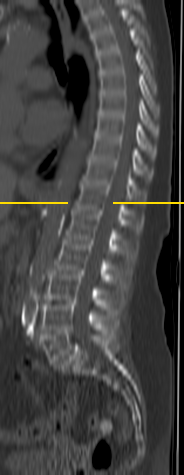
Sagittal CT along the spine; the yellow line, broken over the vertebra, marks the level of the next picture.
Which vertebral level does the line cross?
The slice is at T12.
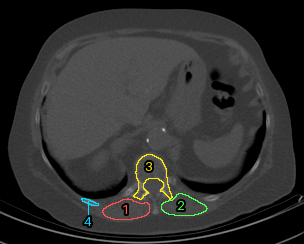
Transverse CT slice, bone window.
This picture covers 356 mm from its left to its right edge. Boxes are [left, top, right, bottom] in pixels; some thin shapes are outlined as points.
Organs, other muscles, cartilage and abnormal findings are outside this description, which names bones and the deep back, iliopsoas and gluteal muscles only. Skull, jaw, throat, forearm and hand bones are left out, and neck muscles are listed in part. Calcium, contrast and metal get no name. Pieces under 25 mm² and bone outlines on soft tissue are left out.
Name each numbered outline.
1: right deep back muscles
2: left deep back muscles
3: T12 vertebra
4: right 11th rib
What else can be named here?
Part of T11: [153, 207, 157, 213]
Left 8th rib: [256, 84, 262, 95]
Left 9th rib: [266, 114, 269, 127]
Left 10th rib: [250, 157, 259, 173]
Left 11th rib: [203, 195, 219, 200]
Right 8th rib: [41, 82, 49, 94]
Right 9th rib: [36, 109, 39, 123]
Right 10th rib: [41, 150, 50, 168]
Right 12th rib: [123, 187, 134, 195]